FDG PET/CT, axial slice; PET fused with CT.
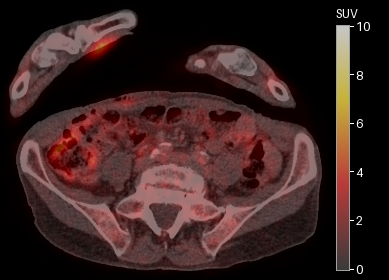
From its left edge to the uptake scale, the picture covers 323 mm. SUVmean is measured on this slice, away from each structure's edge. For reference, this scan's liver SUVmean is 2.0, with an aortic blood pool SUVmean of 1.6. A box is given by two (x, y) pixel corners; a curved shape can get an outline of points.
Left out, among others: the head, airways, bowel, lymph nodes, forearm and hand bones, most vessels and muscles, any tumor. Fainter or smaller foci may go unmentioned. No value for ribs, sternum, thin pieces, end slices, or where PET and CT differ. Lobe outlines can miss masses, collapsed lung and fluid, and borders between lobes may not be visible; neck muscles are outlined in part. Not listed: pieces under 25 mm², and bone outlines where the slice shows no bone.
Pelvic level.
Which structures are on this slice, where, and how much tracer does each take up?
Left common iliac artery: (193, 150)-(210, 163). Right common iliac artery: (151, 142)-(170, 157). The left iliac vein is at (168, 153)-(210, 175), SUVmean about 1.2, below the liver. Right iliac vein: (134, 156)-(152, 171). Left deep back muscles (171, 232)-(203, 263): SUVmean about 0.9. Right deep back muscles (130, 229)-(160, 260): SUVmean about 0.8. Left gluteus medius outline (305, 184) (310, 184) (309, 194) (295, 211) (258, 231) (239, 234) (261, 210): SUVmean about 0.6. Right gluteus medius, outline (34, 181) (84, 216) (98, 234) (90, 234) (60, 220) (40, 197), SUVmean about 0.6. The left psoas is at (211, 153)-(241, 185), SUVmean about 1.0. The left iliacus is at outline (285, 170) (286, 180) (272, 194) (247, 205) (237, 205) (231, 201) (231, 196) (247, 195) (258, 187) (277, 181), SUVmean about 0.9. The right psoas is at (101, 152)-(130, 183), SUVmean about 0.8. Right iliacus at outline (53, 178) (71, 189) (84, 190) (101, 198) (90, 201) (73, 197) (62, 191) (54, 183). Left ilium, outline (298, 132) (306, 133) (312, 142) (313, 177) (265, 203) (221, 244) (215, 254) (207, 252) (202, 245) (202, 235) (222, 220) (228, 206) (255, 206) (284, 185) (293, 165) (294, 136), SUVmean about 1.5. The right ilium is at outline (30, 138) (38, 144) (44, 171) (57, 189) (76, 201) (104, 204) (118, 226) (129, 233) (129, 245) (123, 254) (114, 252) (83, 212) (22, 168) (20, 152), SUVmean about 1.4. The sacrum is at (116, 184)-(224, 237), SUVmean about 1.5. Vertebra, (142, 164)-(201, 191), SUVmean about 1.3.
There is a focus of increased uptake in or next to an elbow, forearm or hand (peak SUV 5.3 in this picture), at (94, 42)-(108, 53).
There is also increased uptake at (54, 143)-(64, 154) (peak SUV 4.9 in this picture), outside the named organs.